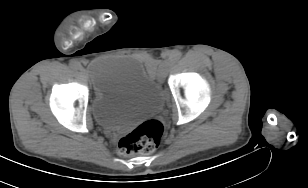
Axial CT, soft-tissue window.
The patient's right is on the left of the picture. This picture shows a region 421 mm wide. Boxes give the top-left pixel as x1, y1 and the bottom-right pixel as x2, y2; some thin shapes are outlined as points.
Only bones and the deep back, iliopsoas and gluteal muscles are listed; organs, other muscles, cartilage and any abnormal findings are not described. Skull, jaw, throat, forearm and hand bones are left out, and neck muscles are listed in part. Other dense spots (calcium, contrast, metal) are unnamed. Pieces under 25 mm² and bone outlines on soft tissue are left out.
The slice passes through the pelvis.
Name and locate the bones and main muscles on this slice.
Left ilium and acetabulum at x1=169 y1=73 x2=209 y2=124. The right ilium and acetabulum are at x1=50 y1=83 x2=87 y2=132. Coccyx or lowest sacrum at x1=114 y1=156 x2=157 y2=168. Left femur: x1=187 y1=79 x2=209 y2=101. Left gluteus maximus at x1=164 y1=110 x2=242 y2=160. Right gluteus maximus: x1=19 y1=130 x2=117 y2=166. The left gluteus medius is at x1=217 y1=62 x2=245 y2=117. Right gluteus medius: x1=10 y1=86 x2=44 y2=134. The left gluteus minimus is at x1=207 y1=62 x2=227 y2=113. Right gluteus minimus: x1=31 y1=87 x2=59 y2=125. The left iliopsoas is at x1=173 y1=49 x2=205 y2=71. The right iliopsoas is at x1=40 y1=62 x2=81 y2=82.